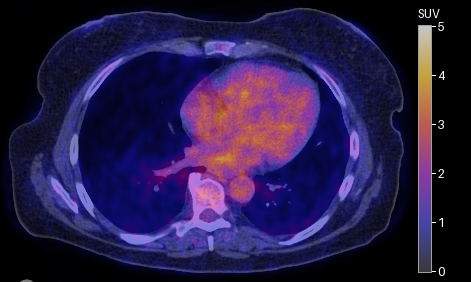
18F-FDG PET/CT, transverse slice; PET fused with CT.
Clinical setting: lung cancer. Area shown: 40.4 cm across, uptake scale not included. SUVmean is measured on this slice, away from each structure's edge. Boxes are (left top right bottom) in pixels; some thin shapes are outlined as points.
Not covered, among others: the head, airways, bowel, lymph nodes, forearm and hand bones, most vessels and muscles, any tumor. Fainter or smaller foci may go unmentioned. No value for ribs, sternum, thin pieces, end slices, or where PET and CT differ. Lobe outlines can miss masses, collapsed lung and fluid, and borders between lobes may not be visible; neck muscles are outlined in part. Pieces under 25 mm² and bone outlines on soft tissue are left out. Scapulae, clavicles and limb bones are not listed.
Thoracic level.
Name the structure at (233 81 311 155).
Left ventricle, SUVmean about 2.6.
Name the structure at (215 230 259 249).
Left deep back muscles, SUVmean about 0.9.
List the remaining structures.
Right atrium: (180 90 219 135); SUVmean about 2.4
Right middle lobe: (80 53 217 151); SUVmean about 0.5
Left atrium: (197 130 263 171); SUVmean about 2.6
Left upper lobe: (290 81 348 179); SUVmean about 0.7
Right ribs: outline 120,58 123,58 106,75 105,79 92,94 87,95 84,99 87,90 98,75 107,66 and (70 133 77 163) and (76 183 92 214) and (171 223 179 228) and (120 232 166 243)
Left lower lobe: (243 164 340 234); SUVmean about 1.0
Aorta: (229 175 254 202); SUVmean about 2.5
Vertebrae (parts of two levels): (177 172 229 236) and (209 237 212 249); SUVmean about 2.2
Right ventricle: (212 64 288 112); SUVmean about 2.4
Left ribs: (314 66 343 103) and (350 130 359 157) and (340 173 353 199) and (280 215 328 243)
Right lower lobe: (80 141 196 232); SUVmean about 1.0
Right deep back muscles: (164 229 205 249); SUVmean about 1.1
Myocardium: outline 289,73 302,73 314,81 320,96 319,117 308,142 292,159 269,163 264,156 288,149 303,132 312,109 309,86 302,80 290,80 272,93 260,111 238,113 264,87; SUVmean about 2.0
Sternum: (204 41 234 55)